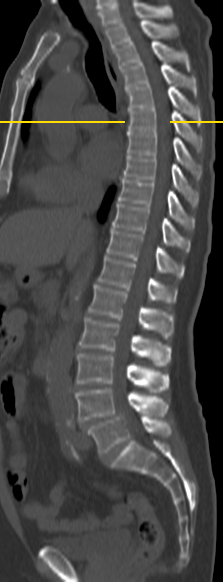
The yellow line on this side view shows where the following axial slice lies.
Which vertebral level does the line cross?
The slice is at T6.
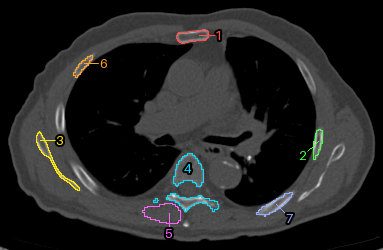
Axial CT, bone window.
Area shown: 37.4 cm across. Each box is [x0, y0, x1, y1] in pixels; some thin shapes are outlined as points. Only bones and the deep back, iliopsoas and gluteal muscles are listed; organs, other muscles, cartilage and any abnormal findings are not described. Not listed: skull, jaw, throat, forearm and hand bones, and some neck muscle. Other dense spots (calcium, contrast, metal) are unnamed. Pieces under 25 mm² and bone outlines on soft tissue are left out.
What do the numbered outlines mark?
1: sternum
2: left 5th rib
3: right scapula
4: T6 vertebra
5: right deep back muscles
6: right 4th rib
7: left 6th rib
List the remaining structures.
Left 4th rib: [298, 60, 315, 94]
Right 5th rib: [56, 104, 63, 132]
Right 6th rib: [73, 164, 97, 194]
Left scapula: outline 338,144 344,146 342,155 328,165 320,184 304,198 297,200 302,193 315,186 332,150
Left deep back muscles: [190, 206, 225, 226]